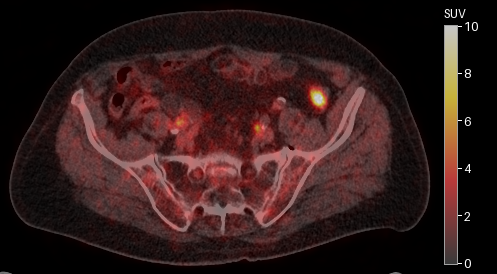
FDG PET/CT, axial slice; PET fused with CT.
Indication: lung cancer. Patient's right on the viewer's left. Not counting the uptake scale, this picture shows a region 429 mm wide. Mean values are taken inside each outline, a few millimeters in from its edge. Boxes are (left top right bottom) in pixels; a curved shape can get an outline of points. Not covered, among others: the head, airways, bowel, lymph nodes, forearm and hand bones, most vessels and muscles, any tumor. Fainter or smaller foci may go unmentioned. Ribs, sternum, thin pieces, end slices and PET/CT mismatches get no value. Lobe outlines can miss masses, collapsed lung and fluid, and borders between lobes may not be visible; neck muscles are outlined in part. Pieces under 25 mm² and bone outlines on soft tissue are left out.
The slice passes through the pelvis.
Left iliac artery: (273 96 286 109). Right iliac artery: (170 118 187 134). Left iliac vein at (259 129 274 142). Right iliac vein at (176 132 190 145). Left deep back muscles, (230 218 255 237), SUVmean 1.1. Right deep back muscles, (191 217 217 237), SUVmean 0.9. Left gluteus maximus (278 180 378 232): SUVmean 0.8. The right gluteus maximus is at (74 190 164 234), SUVmean 0.8. The left gluteus medius is at outline 378,109 386,113 389,127 383,168 374,172 350,172 307,186 308,178 319,167 361,139, SUVmean 1.2. The right gluteus medius is at (56 124 140 195), SUVmean 1.1. Left gluteus minimus, outline 365,96 372,98 375,108 363,132 340,152 325,159 347,139, SUVmean 1.1. The right gluteus minimus is at outline 73,112 80,116 84,135 95,152 88,151 79,140 78,132 71,120 71,113. The left iliopsoas is at (278 86 355 149), SUVmean 1.4. Right iliopsoas, (93 109 170 159), SUVmean 1.4. The left ilium is at outline 358,87 363,87 363,97 346,139 311,167 295,199 281,216 266,226 259,223 259,217 273,197 285,150 311,150 326,143 338,129, SUVmean 1.9. Right ilium, outline 79,89 83,90 84,103 98,137 111,152 131,161 154,156 154,163 180,216 186,212 189,225 184,231 173,228 159,216 134,175 94,148 88,139 81,112 71,103 71,96, SUVmean 1.8. Sacrum (156 152 284 229): SUVmean 1.6.
There is increased uptake outside the named organs at (310 90 325 107) (peak above SUV 10, the top of the scale).